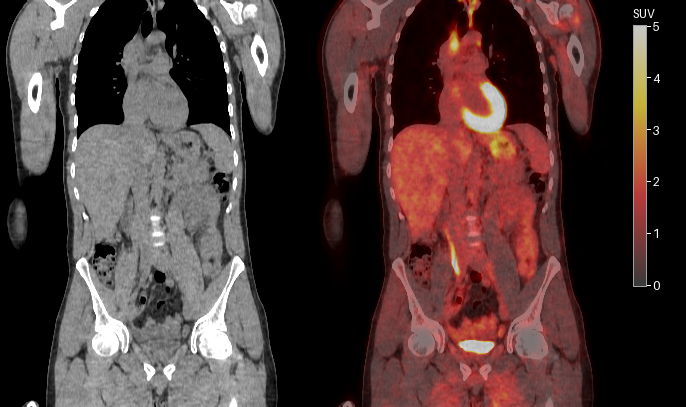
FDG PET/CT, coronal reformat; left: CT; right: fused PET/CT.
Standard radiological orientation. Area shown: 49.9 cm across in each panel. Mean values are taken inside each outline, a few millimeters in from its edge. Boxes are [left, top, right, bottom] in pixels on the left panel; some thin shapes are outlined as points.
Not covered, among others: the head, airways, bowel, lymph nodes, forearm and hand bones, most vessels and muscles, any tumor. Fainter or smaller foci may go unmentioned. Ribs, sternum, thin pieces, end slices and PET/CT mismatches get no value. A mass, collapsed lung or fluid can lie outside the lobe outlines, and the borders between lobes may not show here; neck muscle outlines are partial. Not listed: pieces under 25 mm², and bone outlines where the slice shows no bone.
The plane lies in the middle of the trunk.
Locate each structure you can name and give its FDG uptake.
Anatomy and uptake:
- Urinary bladder: [141, 340, 178, 353]; peak above SUV 5, the top of the scale
- Liver: [75, 125, 156, 241]; SUVmean 1.9
- Left lower lobe: [187, 91, 229, 134]; SUVmean 0.3
- Right lower lobe: [77, 105, 123, 136]; SUVmean 0.4
- Right middle lobe: [75, 77, 126, 108]; SUVmean 0.3
- Left upper lobe: [157, 0, 226, 104]; SUVmean 0.3
- Right upper lobe: [76, 0, 146, 87]; SUVmean 0.3 outside the focus
- Pancreas: [173, 163, 208, 183]; SUVmean 1.4
- Spleen: [195, 125, 232, 173]; SUVmean 1.4
- Stomach: [164, 132, 199, 167]; SUVmean 2.6
- Myocardium: outline 169,88 179,89 187,98 189,104 187,120 178,127 164,127 156,124 152,118 154,116 161,121 174,123 182,117 183,104 178,95 169,92; above SUV 5, the top of the scale
- Left atrium: [140, 82, 165, 115]; SUVmean 1.5
- Right atrium: [122, 86, 146, 120]; SUVmean 1.4
- Left ventricle: [155, 91, 183, 122]; SUVmean 3.5
- Aorta: [153, 153, 165, 202] and [146, 33, 165, 45]; SUVmean 1.5
- Left iliac artery: [165, 247, 173, 271] and [174, 274, 176, 280]
- Right iliac artery: [140, 263, 150, 283] and [130, 289, 137, 302]
- Left iliac vein: [152, 247, 168, 269] and [183, 302, 190, 318]; SUVmean 1.3
- Right iliac vein: [140, 253, 150, 267] and [127, 303, 134, 320]; SUVmean 1.5
- Inferior vena cava: [130, 161, 148, 210] and [124, 118, 144, 132]; SUVmean 1.3
- Pulmonary artery: [140, 54, 168, 73]; SUVmean 1.3
- Left gluteus medius: [235, 272, 259, 341]; SUVmean 0.7
- Right gluteus medius: [59, 281, 81, 343]; SUVmean 0.8
- Left gluteus minimus: [226, 288, 242, 345]; SUVmean 0.7
- Right gluteus minimus: [80, 279, 92, 331]; SUVmean 0.8
- Left iliopsoas: outline 171,207 174,207 178,212 182,231 195,254 203,289 206,289 229,263 228,280 209,310 201,317 194,317 190,305 183,297 174,273 172,237 169,225 and [218, 368, 227, 380]; SUVmean 0.6
- Right iliopsoas: [90, 240, 136, 320] and [90, 361, 105, 381]; SUVmean 0.6
- Left ilium and acetabulum: outline 235,256 238,256 242,261 243,269 235,277 226,296 223,311 225,329 224,331 205,332 200,339 195,340 195,352 193,353 191,352 190,342 194,325 199,318 213,308 214,303 221,295 229,280 232,261; SUVmean 0.8
- Left pubic bone: [163, 365, 174, 380]
- Right ilium and acetabulum: outline 80,258 84,258 86,261 90,281 104,310 111,318 119,321 126,328 129,344 126,352 122,352 120,341 116,341 112,336 104,332 97,332 95,329 96,314 93,310 90,289 76,267 76,263; SUVmean 0.9
- Right pubic bone: [144, 363, 154, 380]
- Left femur: [199, 330, 232, 360] and [229, 398, 236, 406]; SUVmean 0.3
- Right femur: [92, 332, 117, 355]; SUVmean 0.4
- Left humerus: [251, 35, 267, 76] and [243, 4, 256, 18]; SUVmean 0.3
- Right humerus: [27, 74, 41, 113]; SUVmean 0.3
- Left scapula: [220, 0, 242, 24]; SUVmean 0.9
- Right scapula: [45, 0, 76, 29]; SUVmean 0.6
- Vertebra: [151, 216, 157, 220] and [153, 232, 159, 234]
- Right ribs: [90, 9, 96, 17] and [79, 33, 82, 41] and [73, 56, 77, 64] and [71, 75, 75, 83] and [71, 95, 73, 104] and [74, 116, 77, 127] and [72, 137, 75, 150] and [70, 163, 73, 176] and [74, 188, 78, 199]
- Left ribs: [198, 7, 206, 17] and [213, 26, 218, 34] and [220, 44, 224, 52] and [224, 63, 228, 73] and [227, 84, 230, 94] and [229, 105, 231, 117] and [230, 126, 234, 139] and [233, 153, 237, 166] and [233, 179, 235, 188] and [227, 203, 230, 210]
A focus of increased uptake lies in the chest, right of the midline, next to the right upper lobe, at [133, 32, 142, 52]; peak SUV 4.6 in this picture. Focal uptake in the chest, left of the midline, next to the left upper lobe, at [152, 0, 159, 15]: peak SUV 4.5 in this picture. A focus of increased uptake lies at the edge of the right upper lobe, at [142, 0, 145, 1]; peak SUV 3.8 in this picture. A focus of increased uptake lies in the chest, near the midline, next to the left upper lobe, at [153, 18, 154, 25]; peak SUV 3.0 in this picture.
Further areas of uptake in the abdomen or pelvis: [136, 251, 142, 273]; peak above SUV 5, the top of the scale.